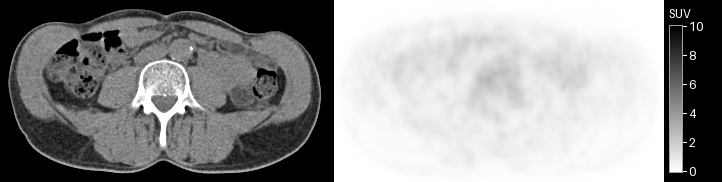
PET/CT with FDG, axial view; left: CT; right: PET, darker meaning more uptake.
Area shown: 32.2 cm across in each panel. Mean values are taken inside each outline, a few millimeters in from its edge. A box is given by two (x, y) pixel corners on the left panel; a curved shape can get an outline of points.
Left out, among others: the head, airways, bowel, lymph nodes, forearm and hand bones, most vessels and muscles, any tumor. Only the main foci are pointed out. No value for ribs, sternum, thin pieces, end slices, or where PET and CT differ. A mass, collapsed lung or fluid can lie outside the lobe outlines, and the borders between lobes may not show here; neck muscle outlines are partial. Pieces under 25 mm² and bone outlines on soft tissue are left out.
Abdominal level.
The aorta is at (168, 39)-(192, 60), SUVmean about 1.4. The left deep back muscles are at (170, 116)-(232, 161), SUVmean about 0.6. The right deep back muscles are at (96, 114)-(158, 163), SUVmean about 0.6. Left psoas, (191, 67)-(223, 106), SUVmean about 0.9. Right psoas (99, 67)-(137, 104): SUVmean about 0.8. Vertebra, (133, 61)-(200, 146), SUVmean about 2.1.